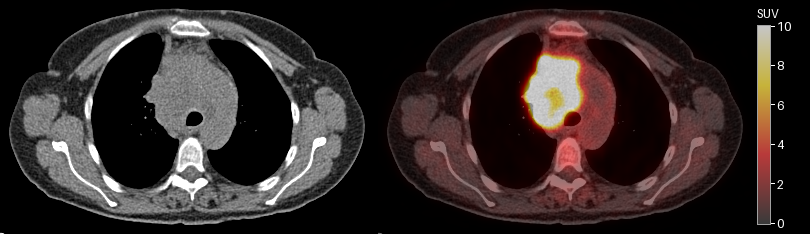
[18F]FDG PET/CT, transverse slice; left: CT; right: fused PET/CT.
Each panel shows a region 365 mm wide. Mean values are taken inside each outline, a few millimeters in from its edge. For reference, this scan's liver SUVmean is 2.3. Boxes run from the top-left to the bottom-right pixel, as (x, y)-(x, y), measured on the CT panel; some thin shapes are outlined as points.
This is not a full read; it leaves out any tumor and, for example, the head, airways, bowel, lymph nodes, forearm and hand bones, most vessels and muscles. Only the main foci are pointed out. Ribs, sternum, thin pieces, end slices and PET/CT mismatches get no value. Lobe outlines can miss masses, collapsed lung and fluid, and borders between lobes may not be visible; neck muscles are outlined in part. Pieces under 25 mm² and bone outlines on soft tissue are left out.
The slice passes through the chest.
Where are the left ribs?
At (247, 42)-(272, 69) and (292, 102)-(299, 123) and (286, 147)-(295, 166) and (258, 178)-(277, 189).
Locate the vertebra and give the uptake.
At (176, 139)-(203, 171) and (173, 176)-(206, 198); SUVmean 3.2.
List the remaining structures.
Left scapula: outline (319, 137) (324, 137) (325, 142) (314, 150) (309, 167) (289, 184) (273, 203) (268, 203) (289, 181) (305, 169) (310, 159) (313, 141)
Right deep back muscles: (158, 189)-(188, 206); SUVmean 1.4
Sternum: (172, 21)-(208, 36)
Left deep back muscles: (196, 187)-(226, 206); SUVmean 1.4
Right lower lobe: (129, 173)-(163, 186)
Left upper lobe: (210, 41)-(291, 178); SUVmean 0.4, well below the liver
Left lower lobe: outline (209, 152) (212, 160) (219, 167) (240, 170) (260, 180) (254, 183) (239, 183) (226, 177) (213, 166)
Right upper lobe: (92, 35)-(177, 185); SUVmean 0.4, well below the liver
Aorta: (199, 69)-(237, 149); SUVmean 1.8, below the liver
Right ribs: (109, 36)-(132, 60) and (86, 98)-(92, 118) and (89, 145)-(98, 163) and (104, 176)-(122, 191) and (158, 176)-(172, 189)
Right scapula: outline (54, 141) (62, 141) (66, 144) (75, 171) (97, 187) (115, 203) (114, 205) (110, 205) (95, 188) (81, 180) (73, 172) (67, 156) (53, 147)
Increased uptake in the chest, near the midline, next to the right upper lobe and the aorta covers (143, 51)-(206, 131) (peak above SUV 10, the top of the scale).